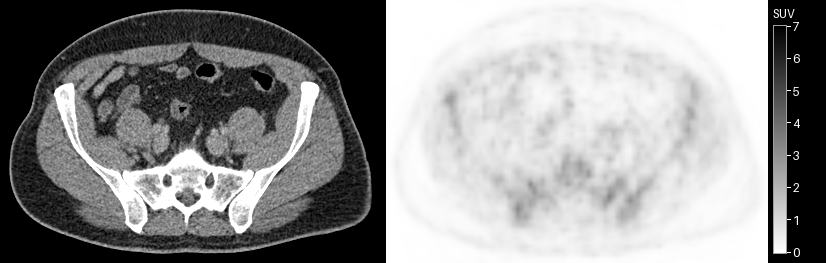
PET/CT with FDG, axial slice; left: CT; right: PET, darker meaning more uptake.
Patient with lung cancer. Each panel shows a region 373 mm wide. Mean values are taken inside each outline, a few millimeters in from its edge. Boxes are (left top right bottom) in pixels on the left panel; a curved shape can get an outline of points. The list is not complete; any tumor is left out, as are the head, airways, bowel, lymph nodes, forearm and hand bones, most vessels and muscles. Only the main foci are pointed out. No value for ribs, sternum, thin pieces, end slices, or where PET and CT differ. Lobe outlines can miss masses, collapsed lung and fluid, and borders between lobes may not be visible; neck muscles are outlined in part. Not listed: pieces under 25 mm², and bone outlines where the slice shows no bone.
The slice passes through the pelvis.
[{"structure": "left iliac artery", "location": "(221 126 227 133)"}, {"structure": "right iliac artery", "location": "(151 123 161 133)"}, {"structure": "left iliac vein", "location": "(207 135 227 154)", "uptake": "SUVmean 0.9"}, {"structure": "right iliac vein", "location": "(151 134 167 151)", "uptake": "SUVmean 1.1"}, {"structure": "left deep back muscles", "location": "(191 211 226 234)", "uptake": "SUVmean 0.8"}, {"structure": "right deep back muscles", "location": "(148 209 181 233)", "uptake": "SUVmean 0.7"}, {"structure": "left gluteus maximus", "location": "(256 200 307 228)", "uptake": "SUVmean 0.5"}, {"structure": "right gluteus maximus", "location": "(73 206 120 228)", "uptake": "SUVmean 0.6"}, {"structure": "left gluteus medius", "location": "outline 322,107 329,107 334,112 340,134 340,162 334,173 280,205 259,210 271,184 304,153 315,137 316,121", "uptake": "SUVmean 0.8"}, {"structure": "right gluteus medius", "location": "outline 42,118 55,121 70,153 117,197 120,203 118,213 99,210 48,176 36,149 37,127", "uptake": "SUVmean 0.7"}, {"structure": "left gluteus minimus", "location": "(308 127 314 139)"}, {"structure": "right gluteus minimus", "location": "(56 115 61 128)"}, {"structure": "left iliopsoas", "location": "(227 87 301 166)", "uptake": "SUVmean 0.9"}, {"structure": "right iliopsoas", "location": "(77 103 150 168)", "uptake": "SUVmean 0.7"}, {"structure": "left ilium", "location": "outline 304,81 318,87 310,109 306,137 267,184 253,206 249,225 238,233 231,225 228,207 258,170 274,164 287,151 301,116 301,84", "uptake": "SUVmean 1.9"}, {"structure": "right ilium", "location": "outline 65,83 73,84 76,129 81,145 97,163 123,175 126,185 143,200 146,222 140,233 127,225 119,198 71,143 54,96 54,90", "uptake": "SUVmean 1.9"}, {"structure": "sacrum", "location": "(124 149 252 222)", "uptake": "SUVmean 1.9"}]